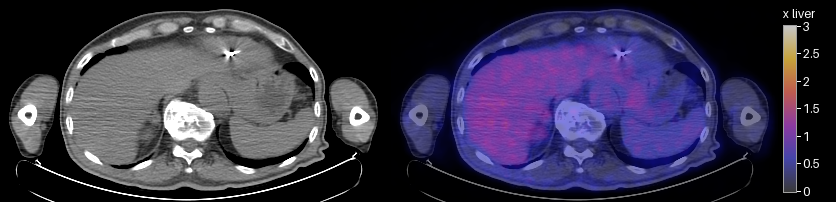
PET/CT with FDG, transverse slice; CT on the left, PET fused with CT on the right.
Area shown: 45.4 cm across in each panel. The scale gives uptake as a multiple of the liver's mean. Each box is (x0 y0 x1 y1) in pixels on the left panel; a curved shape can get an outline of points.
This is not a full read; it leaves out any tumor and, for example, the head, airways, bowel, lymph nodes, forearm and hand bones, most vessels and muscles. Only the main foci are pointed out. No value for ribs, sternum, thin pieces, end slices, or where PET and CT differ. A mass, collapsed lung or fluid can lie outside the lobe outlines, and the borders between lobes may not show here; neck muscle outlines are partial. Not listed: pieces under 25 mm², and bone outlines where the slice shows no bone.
Level of the lung bases and upper abdomen.
Right adrenal gland at (151 109 158 120). Right kidney at (142 130 151 139). Liver, (73 49 217 163), here 1.0 times the whole liver's mean. Left lower lobe at outline 303,144 299,152 290,157 260,167 245,166 232,161 227,155 228,153 248,160 267,160 290,154 and (287 63 313 86). The right lower lobe is at (84 54 101 68). The right middle lobe is at (106 46 124 53). The spleen is at (230 109 310 158), mean uptake 0.7 times the liver's. Stomach (234 67 293 123): mean uptake 0.7 times the liver's. The myocardium is at (249 47 271 65). Right ventricle, (196 37 254 62), mean uptake 0.6 times the liver's. Aorta, (198 82 226 113), mean uptake 0.8 times the liver's. The left deep back muscles are at (193 159 237 178), mean uptake 0.3 times the liver's. The right deep back muscles are at (141 159 182 178), mean uptake 0.4 times the liver's. The left humerus is at (350 106 368 125), mean uptake 0.2 times the liver's. Right humerus, (18 104 36 125), mean uptake 0.2 times the liver's. The vertebrae (parts of two levels) are at (180 104 207 114) and (169 113 209 140) and (174 150 201 163). Right ribs: (77 55 90 68) and (66 88 72 102) and (67 117 72 133) and (85 152 101 164) and (133 160 152 169). Left ribs: (278 39 292 51) and (310 68 317 81) and (314 103 319 116) and (310 127 316 141) and (280 157 294 166) and (236 166 254 173).